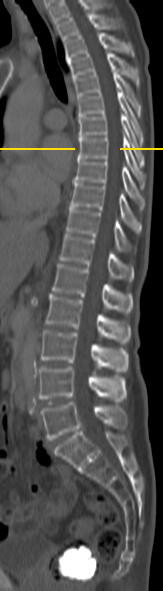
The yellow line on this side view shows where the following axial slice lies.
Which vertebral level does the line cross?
The line crosses the T8 vertebral body.
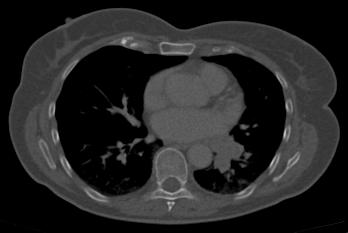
Transverse CT slice, bone window.
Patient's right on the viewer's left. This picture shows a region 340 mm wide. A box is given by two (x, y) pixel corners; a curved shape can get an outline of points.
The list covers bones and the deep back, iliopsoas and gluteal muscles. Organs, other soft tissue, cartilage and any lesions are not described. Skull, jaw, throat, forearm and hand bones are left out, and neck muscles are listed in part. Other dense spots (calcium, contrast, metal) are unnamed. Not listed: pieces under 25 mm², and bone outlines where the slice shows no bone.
Anatomy:
Part of T7: (167, 201)-(174, 209)
T8: (141, 147)-(202, 202)
Left rib 3: (229, 46)-(242, 54)
Left rib 4: (276, 72)-(286, 88)
Left rib 5: (286, 100)-(292, 112)
Left rib 6: (283, 126)-(289, 142)
Left rib 7: (269, 155)-(279, 174)
Left rib 8: (235, 186)-(254, 199)
Right rib 4: (61, 61)-(77, 79)
Right rib 5: (49, 103)-(54, 117)
Right rib 6: (52, 129)-(58, 145)
Right rib 7: (61, 156)-(71, 177)
Right rib 8: (86, 189)-(108, 202)
Sternum: (157, 42)-(196, 54)
Left scapula: (274, 153)-(299, 180)
Right scapula: (39, 140)-(54, 167)
Left paraspinal muscles: (175, 200)-(217, 214)
Right paraspinal muscles: (130, 200)-(165, 214)